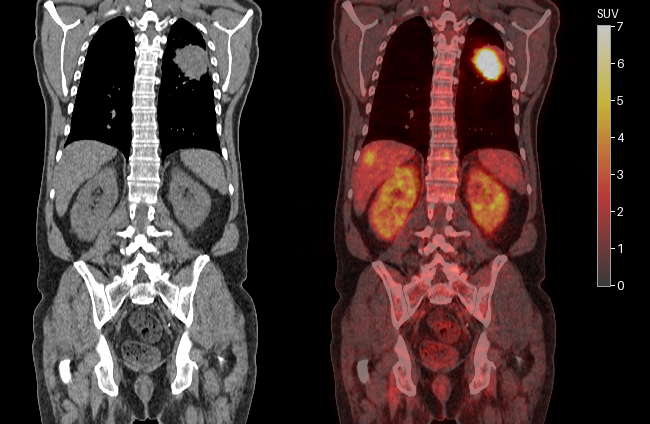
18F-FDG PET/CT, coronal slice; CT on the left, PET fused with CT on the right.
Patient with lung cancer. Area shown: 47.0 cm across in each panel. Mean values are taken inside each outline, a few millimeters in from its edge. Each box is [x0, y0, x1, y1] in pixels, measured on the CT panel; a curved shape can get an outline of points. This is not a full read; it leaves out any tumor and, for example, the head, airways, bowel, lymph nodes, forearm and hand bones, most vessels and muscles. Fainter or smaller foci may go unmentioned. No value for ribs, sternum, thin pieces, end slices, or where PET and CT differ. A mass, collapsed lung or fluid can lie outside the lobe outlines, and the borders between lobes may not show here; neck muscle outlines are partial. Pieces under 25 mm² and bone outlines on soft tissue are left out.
The plane lies in the back part of the trunk.
Anatomy and uptake:
- Left kidney: [168, 173, 209, 226]; SUVmean about 3.4, above the liver
- Right kidney: [70, 167, 117, 239]; SUVmean about 3.5, above the liver
- Liver: [53, 141, 115, 215]; SUVmean about 2.1
- Left lower lobe: [159, 53, 220, 158]; SUVmean about 0.6, well below the liver
- Right lower lobe: [65, 62, 133, 158]; SUVmean about 0.6, well below the liver
- Left upper lobe: [168, 21, 204, 48] and [165, 45, 170, 52]; SUVmean about 0.5, well below the liver
- Right upper lobe: [81, 17, 134, 82]; SUVmean about 0.4, well below the liver
- Spleen: [180, 150, 227, 192]; SUVmean about 1.9, similar to the liver
- Left deep back muscles: [152, 0, 170, 16] and [159, 251, 170, 260]; SUVmean about 1.0
- Right deep back muscles: [124, 0, 144, 16] and [110, 253, 127, 265]; SUVmean about 1.1
- Left gluteus maximus: outline 239,326 245,349 244,376 236,393 233,397 229,396 231,406 227,423 218,423 213,414 213,407 215,406 215,401 229,395 227,386 234,374 236,363 234,336; SUVmean about 0.8
- Right gluteus maximus: [45, 319, 55, 365] and [63, 409, 73, 423]; SUVmean about 0.7
- Left gluteus medius: [195, 263, 238, 348]; SUVmean about 0.7
- Right gluteus medius: [53, 266, 88, 342]; SUVmean about 0.8
- Left iliacus: [178, 270, 188, 280]
- Left psoas: [159, 201, 165, 213]
- Right psoas: [114, 199, 125, 222]
- Right iliacus: [91, 268, 102, 279]
- Left ilium: outline 199,255 207,255 208,260 198,274 191,298 191,322 187,325 176,316 175,308 181,287 189,285 191,282 195,261; SUVmean about 1.6
- Left hip bone: [171, 332, 196, 393]; SUVmean about 1.4
- Right ilium: outline 75,261 82,261 94,280 103,285 106,305 111,316 98,329 93,320 93,302 91,301 88,287 81,274 77,271 74,265; SUVmean about 1.6
- Right hip bone: [95, 336, 117, 395]; SUVmean about 1.4
- Sacrum: [105, 274, 177, 314]; SUVmean about 1.7
- Right femur: [59, 360, 70, 382]
- Left scapula: outline 248,9 252,11 250,16 241,27 231,34 229,39 230,72 225,91 223,91 222,86 229,68 228,34 217,27 215,23 226,30 232,30 242,20
- Right scapula: outline 48,0 50,0 56,11 56,14 58,15 58,18 62,23 72,24 78,21 73,27 70,27 65,32 62,47 62,72 64,75 64,83 66,88 65,95 62,89 61,70 61,45 63,32 62,28 53,20 49,11 45,7 45,2 47,2; SUVmean about 0.9
- Vertebrae (parts of 17 levels): [145, 0, 151, 7] and [126, 8, 129, 12] and [142, 11, 156, 22] and [133, 17, 146, 29] and [156, 17, 169, 29] and [138, 34, 159, 50] and [138, 51, 158, 65] and [135, 66, 156, 80] and [133, 79, 153, 93] and [132, 96, 153, 108] and [132, 111, 155, 125] and [132, 128, 158, 142] and [129, 144, 158, 160] and [127, 161, 158, 179] and [127, 182, 158, 202] and [129, 204, 135, 217] and [148, 206, 153, 219] and [118, 225, 132, 237] and [149, 225, 170, 235] and [147, 229, 149, 234] and [126, 235, 153, 252] and outline 138,253 142,255 147,263 151,263 152,265 155,263 158,267 152,271 141,262 138,262 133,265 129,271 124,269 124,266 131,265 134,262 and [129, 268, 137, 275] and [145, 268, 151, 273]; SUVmean about 2.0
- Right ribs: [109, 11, 114, 14] and [129, 21, 133, 25] and [89, 26, 97, 35] and [135, 34, 139, 42] and [81, 41, 87, 50] and [135, 47, 137, 53] and [79, 56, 83, 63] and [74, 71, 80, 80] and [71, 86, 76, 95] and [68, 103, 72, 113] and [65, 126, 68, 134] and [56, 150, 61, 160] and [51, 189, 53, 198]
- Left ribs: [169, 19, 175, 23] and [196, 23, 205, 33] and [161, 36, 165, 42] and [208, 41, 214, 50] and [159, 51, 161, 55] and [211, 58, 216, 65] and [213, 73, 217, 82] and [213, 90, 219, 98] and [215, 105, 219, 115] and [217, 124, 220, 134] and [222, 148, 226, 158] and [230, 184, 231, 192]
On PET there is increased uptake at [175, 204, 183, 209] and [191, 193, 204, 209], in or next to the left kidney (brightest of these: peak SUV 4.8 in this picture). Increased uptake in or close to the right kidney lies at [97, 180, 105, 187], [98, 216, 103, 224] and [109, 189, 114, 196]; brightest of these: peak SUV 5.4 in this picture.
Increased uptake in the chest, left of the midline, next to the left lower lobe covers [173, 47, 205, 82] (peak over SUV 7, where the scale ends).
There is increased uptake at [67, 152, 73, 162] (peak SUV 4.6 in this picture).